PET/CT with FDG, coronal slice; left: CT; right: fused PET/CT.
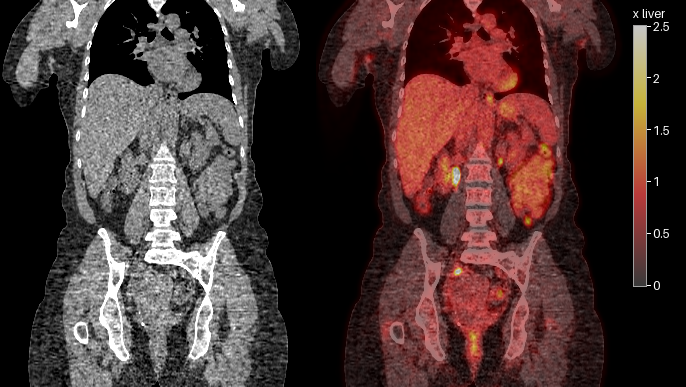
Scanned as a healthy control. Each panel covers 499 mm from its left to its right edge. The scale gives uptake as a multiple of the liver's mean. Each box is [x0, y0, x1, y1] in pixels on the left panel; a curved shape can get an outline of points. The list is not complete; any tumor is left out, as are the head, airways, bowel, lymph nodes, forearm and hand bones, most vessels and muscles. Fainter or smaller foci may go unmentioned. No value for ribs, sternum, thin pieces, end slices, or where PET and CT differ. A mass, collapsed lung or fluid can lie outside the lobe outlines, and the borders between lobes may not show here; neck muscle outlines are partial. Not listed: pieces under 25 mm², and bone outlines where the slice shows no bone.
The plane lies in the middle of the trunk.
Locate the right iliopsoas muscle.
At [110, 235, 125, 257].
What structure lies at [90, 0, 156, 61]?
Upper lobe of the right lung, about 0.3 x liver.
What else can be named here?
Stomach with its contents: [180, 100, 201, 118]; about 1.2 x liver
Left atrium: [149, 47, 184, 80]; about 0.8 x liver
Right gluteus medius: [70, 235, 104, 319]; about 0.3 x liver
Right ribs: [105, 0, 114, 8] and [92, 23, 96, 31] and [87, 41, 91, 49] and [85, 57, 89, 63] and [84, 72, 88, 80] and [83, 88, 86, 97] and [82, 107, 84, 116] and [76, 130, 79, 140] and [77, 158, 79, 166]
Sacrum: [143, 248, 199, 276]; about 0.5 x liver
Left gluteus medius: [214, 239, 235, 313]; about 0.2 x liver
Upper lobe of the left lung: [161, 0, 226, 71]; about 0.3 x liver
Middle lobe of the right lung: [91, 51, 140, 65]
Heart muscle: [178, 70, 199, 90]; about 1.2 x liver
Left gluteus maximus: [214, 271, 254, 386]; about 0.2 x liver
Right femur: [73, 322, 87, 343]; about 0.3 x liver
Right gluteus minimus: [93, 302, 99, 316] and [104, 284, 106, 291]
Right gluteus maximus: [69, 340, 95, 386] and [65, 289, 76, 324]; about 0.2 x liver
Pancreas: [206, 129, 217, 144]
Lower lobe of the left lung: [180, 66, 232, 102]; about 0.3 x liver
Right iliac bone, acetabulum and ischium: [98, 229, 128, 361]; about 0.5 x liver
Left psoas muscle: [175, 167, 196, 228]; about 0.2 x liver
Pulmonary artery: [175, 29, 185, 39] and [136, 43, 151, 50]; about 0.8 x liver
Aorta: [161, 106, 178, 141] and [166, 16, 179, 30]; about 0.9 x liver
Vertebrae (parts of 7 levels): [148, 0, 156, 2] and [159, 0, 165, 2] and [151, 3, 161, 11] and [153, 144, 173, 160] and [149, 164, 175, 182] and [150, 188, 175, 204] and [150, 210, 175, 225] and [144, 229, 180, 245]; about 0.7 x liver
IVC: [138, 82, 162, 156]; about 0.9 x liver
Left iliacus muscle: [202, 242, 208, 247]
Left ribs: [213, 7, 218, 15] and [221, 26, 226, 34] and [225, 43, 229, 50] and [227, 59, 231, 66] and [229, 76, 232, 83] and [232, 94, 235, 103] and [239, 116, 242, 127] and [241, 147, 243, 156]
Liver: [79, 75, 148, 198] and [155, 103, 163, 118]; mean uptake on this slice 1.0 times the whole liver's mean
Right kidney: [119, 152, 137, 194]; about 1.2 x liver
Lower lobe of the right lung: [88, 59, 151, 85]; about 0.3 x liver
Left adrenal: [182, 119, 185, 127]
Left kidney: [189, 135, 209, 169]; about 0.9 x liver
Left scapula: [230, 0, 243, 11]
Left iliac bone: outline 218,232 224,232 224,235 215,251 211,283 208,291 205,291 204,286 195,276 197,262 200,254 203,255 206,249 210,247; about 0.5 x liver
Right psoas muscle: [124, 170, 149, 239]; about 0.2 x liver
Right scapula: [66, 0, 85, 27]; about 0.5 x liver
Left pelvic bone: [190, 296, 211, 358]; about 0.5 x liver
Spleen: [192, 95, 239, 146]; about 0.8 x liver
On PET there is increased uptake at [136, 167, 143, 184], in or next to the right kidney (peak above the display maximum of 2.5 x liver).
There is increased uptake outside the named organs at [139, 270, 143, 273] (peak above the display maximum of 2.5 x liver).